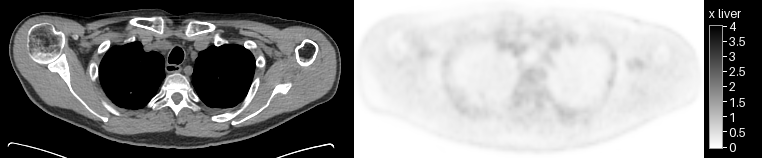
FDG PET/CT, axial view; left: CT; right: PET, darker meaning more uptake.
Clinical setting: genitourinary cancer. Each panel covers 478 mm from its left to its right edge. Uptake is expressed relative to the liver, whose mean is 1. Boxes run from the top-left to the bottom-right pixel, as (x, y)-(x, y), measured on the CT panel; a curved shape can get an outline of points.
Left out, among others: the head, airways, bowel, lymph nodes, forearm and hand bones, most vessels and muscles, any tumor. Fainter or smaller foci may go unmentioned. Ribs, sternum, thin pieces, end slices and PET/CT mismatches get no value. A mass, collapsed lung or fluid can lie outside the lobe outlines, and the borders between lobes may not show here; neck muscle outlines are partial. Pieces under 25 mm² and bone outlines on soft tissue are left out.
The slice passes through the chest.
| Structure | Location | Uptake |
|---|---|---|
| left upper lobe | (192, 46)-(253, 108) | mean uptake 0.2 times the liver's |
| right upper lobe | (100, 44)-(164, 107) | mean uptake 0.2 times the liver's |
| left deep back muscles | (179, 109)-(200, 126) | mean uptake 0.5 times the liver's |
| right deep back muscles | (148, 108)-(173, 126) | mean uptake 0.5 times the liver's |
| left clavicle | (186, 21)-(215, 36) | mean uptake 0.5 times the liver's |
| right clavicle | (130, 17)-(163, 33) | mean uptake 0.4 times the liver's |
| left humerus | (295, 39)-(317, 66) | mean uptake 0.2 times the liver's |
| right humerus | (28, 23)-(64, 63) | mean uptake 0.3 times the liver's |
| left scapula | outline (287, 82) (290, 83) (290, 86) (286, 92) (276, 93) (268, 104) (253, 116) (238, 123) (232, 123) (233, 121) (240, 121) (262, 108) (269, 100) (275, 87) | - |
| right scapula | outline (62, 53) (68, 64) (72, 90) (93, 112) (106, 117) (105, 121) (90, 111) (72, 93) (65, 81) (49, 69) (48, 64) | mean uptake 0.4 times the liver's |
| vertebrae (parts of two levels) | (164, 74)-(189, 88) and (153, 90)-(198, 114) | mean uptake 0.8 times the liver's |
| right ribs | (126, 36)-(134, 41) and (98, 41)-(109, 52) and (90, 63)-(97, 79) and (148, 87)-(164, 105) and (103, 102)-(118, 114) | - |
| left ribs | (214, 34)-(227, 45) and (244, 41)-(255, 48) and (256, 56)-(264, 66) and outline (257, 78) (258, 85) (254, 95) (242, 110) (232, 118) (224, 121) (212, 119) (216, 115) (236, 113) (242, 109) (250, 87) and (189, 89)-(198, 100) | - |